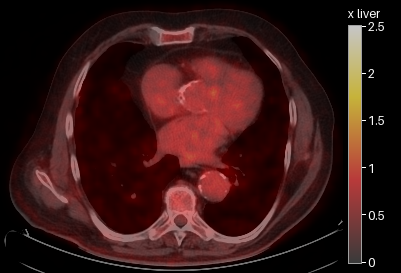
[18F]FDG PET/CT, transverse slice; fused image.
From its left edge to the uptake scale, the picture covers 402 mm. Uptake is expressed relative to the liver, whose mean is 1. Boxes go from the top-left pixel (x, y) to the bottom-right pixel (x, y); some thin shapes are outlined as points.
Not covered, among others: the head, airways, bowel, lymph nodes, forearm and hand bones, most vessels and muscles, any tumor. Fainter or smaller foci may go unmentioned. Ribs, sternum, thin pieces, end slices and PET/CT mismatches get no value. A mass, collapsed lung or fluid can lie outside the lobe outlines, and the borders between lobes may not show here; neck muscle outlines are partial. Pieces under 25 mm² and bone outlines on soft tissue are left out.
The slice passes through the chest.
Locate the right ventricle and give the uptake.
At (169, 56) to (234, 89); about 0.6 x liver.
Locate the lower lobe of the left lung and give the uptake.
At (205, 127) to (286, 235); about 0.3 x liver.
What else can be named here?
Upper lobe of the left lung: outline (239, 37) (248, 38) (275, 65) (288, 104) (289, 117) (286, 128) (276, 126) (268, 131) (266, 127) (262, 127) (247, 140) (236, 144) (242, 134) (259, 121) (268, 96) (266, 82) (245, 53); about 0.2 x liver
Right atrium: (141, 67) to (176, 118); about 0.7 x liver
Aorta: (199, 170) to (230, 203); about 0.8 x liver
Right scapula: outline (36, 171) (40, 171) (48, 177) (54, 190) (62, 196) (66, 202) (59, 199) (40, 181)
Heart muscle: outline (235, 69) (253, 72) (262, 85) (263, 97) (253, 123) (243, 132) (228, 136) (225, 132) (242, 122) (251, 111) (255, 100) (254, 85) (249, 79) (238, 77) (218, 99) (211, 99) (206, 92); about 0.7 x liver
Sternum: (158, 29) to (192, 44)
Left ventricle: (198, 78) to (254, 132); about 0.8 x liver
Right paraspinal muscles: (143, 234) to (175, 249); about 0.3 x liver
Lower lobe of the right lung: (75, 85) to (179, 232); about 0.3 x liver
Right ribs: (73, 65) to (88, 96) and (66, 114) to (71, 138) and (71, 156) to (79, 182) and outline (165, 212) (165, 219) (148, 235) (130, 241) (106, 236) (94, 223) (91, 215) (113, 233) (133, 235) (154, 225)
Left paraspinal muscles: (184, 235) to (215, 250); about 0.3 x liver
Left atrium: (160, 116) to (222, 160); about 0.8 x liver
Middle lobe of the right lung: outline (121, 44) (139, 45) (125, 54) (115, 81) (124, 88) (127, 101) (153, 132) (144, 139) (139, 139) (132, 133) (131, 124) (125, 118) (125, 106) (118, 105) (116, 91) (111, 84) (81, 90) (82, 83) (100, 56) (112, 46); about 0.1 x liver
Left ribs: (265, 50) to (281, 69) and (289, 101) to (295, 125) and (284, 143) to (290, 170) and outline (273, 207) (274, 210) (263, 228) (245, 241) (216, 240) (195, 220) (197, 214) (216, 233) (226, 237) (240, 237) (255, 229)
Vertebrae (parts of two levels): outline (171, 188) (186, 188) (192, 193) (194, 206) (191, 219) (207, 234) (207, 240) (191, 230) (181, 229) (188, 222) (181, 213) (172, 220) (179, 229) (174, 228) (155, 239) (150, 238) (169, 218) (166, 195) and (174, 231) to (185, 243)